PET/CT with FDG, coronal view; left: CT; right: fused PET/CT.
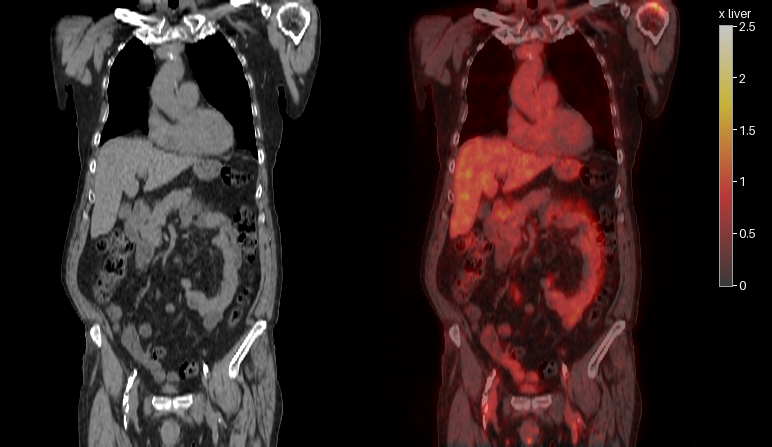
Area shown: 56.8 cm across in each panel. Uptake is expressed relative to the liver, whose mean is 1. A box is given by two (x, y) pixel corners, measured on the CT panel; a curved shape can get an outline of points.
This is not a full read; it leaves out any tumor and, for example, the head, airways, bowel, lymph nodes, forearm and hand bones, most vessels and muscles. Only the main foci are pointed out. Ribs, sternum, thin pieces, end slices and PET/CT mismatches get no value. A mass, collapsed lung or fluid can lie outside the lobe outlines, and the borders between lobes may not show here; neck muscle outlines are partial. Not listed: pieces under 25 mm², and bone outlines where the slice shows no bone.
The plane lies in the middle of the trunk.
Outlined structures:
- Urinary bladder: (163, 384)-(176, 393); peak uptake 0.9 times the liver's mean
- Gallbladder: (118, 203)-(130, 218); mean uptake 0.3 times the liver's
- Liver: (91, 138)-(197, 237); here 1.0 times the whole liver's mean
- Right middle lobe: (101, 97)-(147, 143); mean uptake 0.2 times the liver's
- Left upper lobe: (187, 34)-(256, 155); mean uptake 0.2 times the liver's
- Right upper lobe: (109, 41)-(154, 99); mean uptake 0.2 times the liver's
- Pancreas: outline (186, 188) (190, 188) (191, 191) (188, 202) (185, 205) (179, 205) (178, 208) (166, 209) (167, 215) (165, 218) (164, 215) (159, 222) (159, 243) (156, 246) (151, 246) (142, 237) (141, 233) (142, 225) (147, 224) (147, 216) (152, 212) (154, 206) (160, 203) (164, 197) (167, 197) (171, 191) (185, 191); mean uptake 0.7 times the liver's
- Stomach: (193, 159)-(221, 180); mean uptake 0.7 times the liver's
- Myocardium: (186, 106)-(234, 155); mean uptake 0.7 times the liver's
- Right atrium: (145, 106)-(171, 149); mean uptake 0.7 times the liver's
- Left ventricle: (199, 116)-(229, 149); mean uptake 0.7 times the liver's
- Right ventricle: (170, 119)-(199, 152); mean uptake 0.8 times the liver's
- Aorta: (151, 56)-(184, 118); mean uptake 0.8 times the liver's
- Left external iliac or femoral artery: (204, 366)-(209, 377)
- Right external iliac or femoral artery: outline (132, 372) (135, 372) (135, 374) (127, 391) (127, 412) (124, 412) (122, 406) (124, 394) (127, 390) (127, 378) (132, 374)
- Left external iliac or femoral vein: (202, 375)-(207, 390)
- Left femoral vein: (206, 400)-(210, 412)
- Right external iliac or femoral vein: (129, 378)-(138, 412)
- Portal and splenic vein: (139, 172)-(144, 177)
- Pulmonary artery: (176, 81)-(197, 112); mean uptake 0.8 times the liver's
- Left gluteus medius: (257, 350)-(266, 371)
- Left gluteus minimus: (245, 341)-(260, 377); mean uptake 0.2 times the liver's
- Left iliopsoas: (210, 334)-(247, 412); mean uptake 0.3 times the liver's
- Right iliopsoas: (103, 347)-(124, 396); mean uptake 0.3 times the liver's
- Left ilium: outline (257, 322) (265, 322) (265, 327) (262, 328) (261, 333) (256, 334) (245, 355) (240, 359) (237, 374) (234, 377) (230, 377) (228, 374) (230, 363); mean uptake 0.3 times the liver's
- Left pubic bone: (173, 397)-(191, 408); mean uptake 0.4 times the liver's
- Right pubic bone near the pubic tubercle: (152, 397)-(170, 408); mean uptake 0.4 times the liver's
- Right ilium: (91, 325)-(100, 346)
- Left clavicle: (185, 16)-(203, 33) and (232, 0)-(249, 5); mean uptake 0.3 times the liver's
- Right clavicle: (115, 9)-(163, 33); mean uptake 0.4 times the liver's
- Left humerus: (277, 3)-(309, 43); mean uptake 0.6 times the liver's
- Left scapula: (262, 3)-(275, 18); mean uptake 0.3 times the liver's
- Sternum: (158, 28)-(186, 43)
- Right ribs: (118, 44)-(123, 49) and (108, 59)-(113, 65) and (104, 78)-(108, 87) and (103, 109)-(108, 121) and (95, 134)-(99, 143) and (90, 159)-(94, 171) and (89, 191)-(94, 199)
- Left ribs: (204, 25)-(217, 37) and (228, 38)-(234, 46) and (238, 56)-(245, 65) and (246, 75)-(251, 87) and (251, 106)-(256, 115) and (255, 128)-(259, 137) and (258, 150)-(262, 162) and (256, 184)-(261, 199)